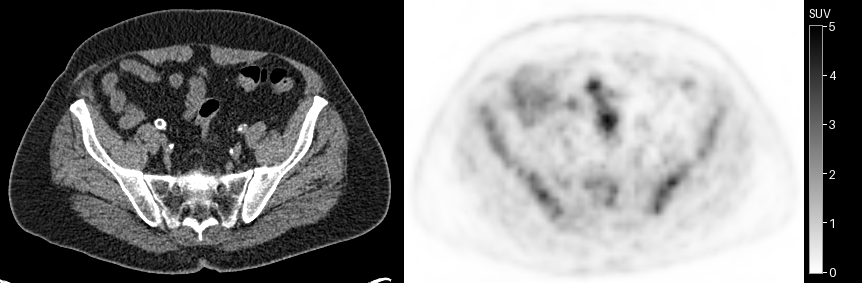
18F-FDG PET/CT, axial slice; left: CT; right: PET, darker meaning more uptake.
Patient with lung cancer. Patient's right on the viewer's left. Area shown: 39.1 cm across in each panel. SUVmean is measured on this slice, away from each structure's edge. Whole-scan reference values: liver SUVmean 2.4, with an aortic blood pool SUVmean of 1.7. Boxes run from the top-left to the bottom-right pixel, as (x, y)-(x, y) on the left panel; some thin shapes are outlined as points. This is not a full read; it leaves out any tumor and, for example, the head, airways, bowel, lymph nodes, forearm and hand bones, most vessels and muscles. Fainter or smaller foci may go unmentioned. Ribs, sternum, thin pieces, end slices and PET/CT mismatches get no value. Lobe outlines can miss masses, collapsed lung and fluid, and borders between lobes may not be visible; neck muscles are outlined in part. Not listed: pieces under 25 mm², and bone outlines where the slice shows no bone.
Pelvic level.
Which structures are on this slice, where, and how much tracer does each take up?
Anatomy and uptake:
Left iliac artery: (238, 124)-(246, 131)
Right iliac artery: (155, 118)-(165, 128)
Left iliac vein: (232, 143)-(242, 157)
Right iliac vein: (158, 134)-(166, 145)
Left deep back muscles: (207, 227)-(229, 245); SUVmean 0.6
Right deep back muscles: (169, 226)-(194, 246); SUVmean 0.8
Left gluteus maximus: outline (326, 187) (335, 189) (337, 199) (322, 216) (290, 226) (262, 242) (243, 242) (243, 235) (276, 209) (311, 197); SUVmean 0.6
Right gluteus maximus: (70, 195)-(160, 248); SUVmean 0.7
Left gluteus medius: outline (335, 121) (342, 124) (346, 140) (339, 177) (272, 202) (273, 195) (286, 181) (327, 148); SUVmean 0.8
Right gluteus medius: outline (58, 129) (68, 132) (72, 151) (79, 160) (122, 190) (125, 203) (107, 199) (88, 189) (64, 185) (53, 177) (50, 143); SUVmean 0.7
Left gluteus minimus: outline (321, 109) (328, 110) (332, 117) (325, 143) (308, 162) (293, 169) (312, 143) (313, 127); SUVmean 0.8
Right gluteus minimus: outline (70, 120) (77, 121) (81, 142) (105, 171) (84, 162) (75, 153); SUVmean 0.7
Left iliopsoas: (246, 97)-(312, 163); SUVmean 0.8
Right iliopsoas: (92, 114)-(158, 168); SUVmean 0.8
Left ilium: outline (315, 97) (323, 98) (326, 103) (315, 117) (308, 148) (282, 175) (257, 216) (246, 222) (243, 219) (244, 197) (252, 172) (256, 167) (279, 163) (292, 151) (312, 113); SUVmean 2.4
Right ilium: outline (81, 98) (88, 109) (95, 136) (106, 153) (127, 169) (145, 175) (143, 182) (157, 206) (157, 225) (150, 225) (139, 216) (115, 175) (86, 148) (81, 123) (70, 109); SUVmean 2.2
Sacrum: (146, 172)-(251, 240); SUVmean 1.4
Further areas of uptake in the abdomen or pelvis: (199, 115)-(207, 128); peak SUV 4.8 in this picture.